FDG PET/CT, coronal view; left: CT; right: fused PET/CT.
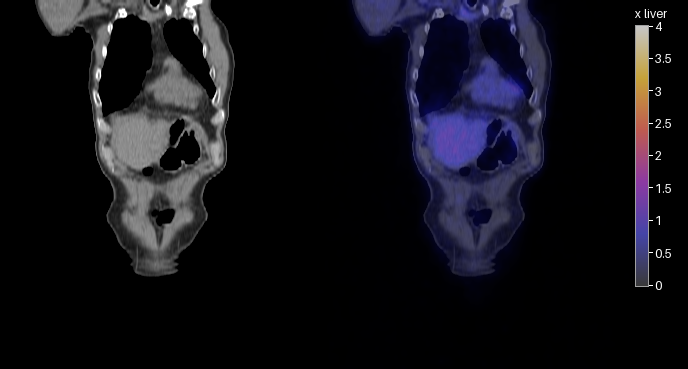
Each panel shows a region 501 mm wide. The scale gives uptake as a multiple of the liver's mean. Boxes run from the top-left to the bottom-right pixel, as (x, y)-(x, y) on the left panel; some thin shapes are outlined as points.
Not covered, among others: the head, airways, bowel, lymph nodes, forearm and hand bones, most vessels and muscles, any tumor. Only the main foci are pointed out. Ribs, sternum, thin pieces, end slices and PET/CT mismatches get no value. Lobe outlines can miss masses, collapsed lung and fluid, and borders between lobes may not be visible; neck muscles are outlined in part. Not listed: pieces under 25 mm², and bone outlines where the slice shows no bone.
The plane lies in the front part of the trunk.
Liver, (111, 116)-(169, 168), here 0.9 times the whole liver's mean. The right middle lobe is at (99, 63)-(145, 112), mean uptake 0.2 times the liver's. Left upper lobe (165, 19)-(215, 96): mean uptake 0.2 times the liver's. The right upper lobe is at (105, 16)-(150, 65), mean uptake 0.2 times the liver's. The stomach is at (156, 119)-(200, 168), mean uptake 0.2 times the liver's. Myocardium at (195, 88)-(200, 93). Right ventricle (150, 59)-(196, 108): mean uptake 0.7 times the liver's. Left clavicle at (186, 0)-(201, 5) and (166, 6)-(170, 15). Right ribs: (116, 9)-(126, 18) and (108, 25)-(111, 33) and (102, 47)-(106, 55) and (97, 69)-(100, 80) and (94, 94)-(100, 102). The left ribs are at (186, 9)-(194, 15) and (193, 25)-(198, 33) and (203, 47)-(205, 55) and (210, 69)-(214, 77) and (212, 91)-(219, 102).